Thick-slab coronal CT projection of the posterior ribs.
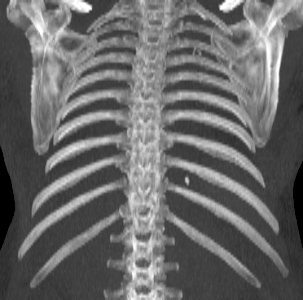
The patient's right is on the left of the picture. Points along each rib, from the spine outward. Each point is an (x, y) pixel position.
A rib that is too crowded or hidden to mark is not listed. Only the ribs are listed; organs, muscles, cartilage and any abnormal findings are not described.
Right 1st rib: (125, 5)
Left 1st rib: (205, 18)
Right 2nd rib: (126, 15) (105, 18)
Left 2nd rib: (225, 25)
Right 3rd rib: (126, 25) (105, 29)
Left 3rd rib: (184, 26) (205, 29)
Right 4th rib: (124, 42) (103, 44)
Left 4th rib: (183, 43) (203, 46)
Right 5th rib: (122, 56) (101, 60)
Left 5th rib: (180, 59) (200, 61) (220, 68)
Right 6th rib: (119, 74) (98, 75) (77, 86)
Left 6th rib: (178, 76) (198, 76) (219, 83)
Right 7th rib: (118, 94) (97, 95) (75, 103)
Left 7th rib: (176, 95) (197, 94) (217, 101)
Right 8th rib: (117, 114) (96, 116) (75, 124)
Left 8th rib: (175, 113) (196, 115) (217, 122)
Right 9th rib: (117, 138) (96, 141) (75, 148)
Left 9th rib: (175, 137) (196, 141) (217, 150)
Right 10th rib: (116, 159) (96, 166) (75, 177)
Left 10th rib: (175, 161) (195, 168) (216, 178)
Right 11th rib: (116, 184) (95, 193) (74, 204)
Left 11th rib: (174, 187) (195, 197) (215, 208)
Right 12th rib: (115, 215) (94, 229) (73, 243)
Left 12th rib: (173, 218) (194, 234) (215, 247)